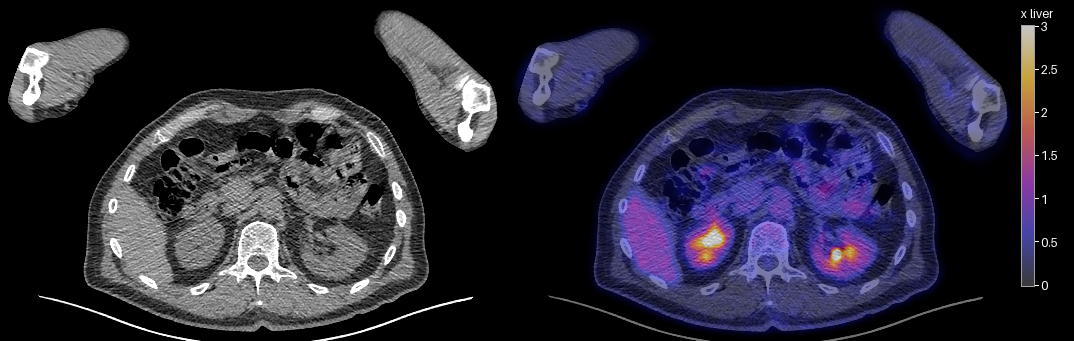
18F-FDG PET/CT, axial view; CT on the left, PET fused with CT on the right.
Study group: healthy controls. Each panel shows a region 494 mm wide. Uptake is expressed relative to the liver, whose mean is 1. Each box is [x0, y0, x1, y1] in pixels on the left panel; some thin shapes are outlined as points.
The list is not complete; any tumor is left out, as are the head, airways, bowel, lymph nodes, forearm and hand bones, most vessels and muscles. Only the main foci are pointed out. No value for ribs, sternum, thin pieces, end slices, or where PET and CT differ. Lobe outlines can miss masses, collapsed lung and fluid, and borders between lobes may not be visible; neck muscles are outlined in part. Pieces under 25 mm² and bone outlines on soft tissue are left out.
The slice passes through the abdomen.
The left kidney is at [301, 227, 366, 276], mean uptake 1.3 times the liver's. Right kidney, [175, 219, 223, 269], mean uptake 2.0 times the liver's. Liver, [115, 187, 172, 283], here 0.9 times the whole liver's mean. Pancreas [218, 176, 251, 200]: mean uptake 0.6 times the liver's. Aorta, [259, 196, 283, 217], mean uptake 0.8 times the liver's. Inferior vena cava [222, 198, 248, 215]: mean uptake 0.8 times the liver's. Left deep back muscles, [263, 279, 333, 313], mean uptake 0.3 times the liver's. Right deep back muscles, [183, 279, 253, 313], mean uptake 0.2 times the liver's. The left humerus is at [458, 80, 490, 141], mean uptake 0.2 times the liver's. Right humerus, [20, 48, 48, 105], mean uptake 0.2 times the liver's. The vertebra is at [220, 222, 296, 285], mean uptake 0.7 times the liver's. The right ribs are at [157, 131, 165, 141] and [124, 165, 134, 181] and [109, 199, 116, 212] and [111, 239, 120, 256] and [140, 276, 156, 287] and [191, 283, 208, 293]. Left ribs: [368, 133, 384, 155] and [392, 182, 400, 198] and [397, 211, 405, 225] and [385, 246, 394, 264] and [351, 280, 368, 292] and [309, 283, 327, 292].
Increased uptake in or close to the left kidney lies at [321, 247, 344, 265]; peak above 3 times the liver's mean, the top of the scale. Increased uptake in or close to the right kidney lies at [184, 226, 214, 260]; peak above 3 times the liver's mean, the top of the scale.